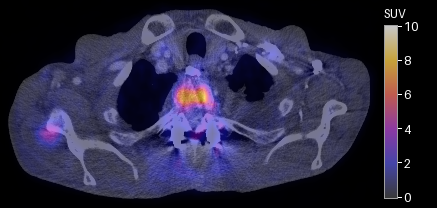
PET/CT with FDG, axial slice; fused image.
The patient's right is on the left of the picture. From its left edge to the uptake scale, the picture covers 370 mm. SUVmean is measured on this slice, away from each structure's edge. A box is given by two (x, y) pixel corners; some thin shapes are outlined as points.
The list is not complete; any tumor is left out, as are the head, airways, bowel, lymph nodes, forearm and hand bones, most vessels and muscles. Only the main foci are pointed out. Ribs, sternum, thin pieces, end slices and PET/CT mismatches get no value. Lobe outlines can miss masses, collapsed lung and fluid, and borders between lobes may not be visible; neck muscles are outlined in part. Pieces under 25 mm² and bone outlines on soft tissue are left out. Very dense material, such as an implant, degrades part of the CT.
The slice passes through the thoracic inlet.
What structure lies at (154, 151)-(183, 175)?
Right deep back muscles, SUVmean 1.7.
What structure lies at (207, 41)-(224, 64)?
Left thyroid lobe, SUVmean 1.1.
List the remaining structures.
Left scapula: outline (330, 100) (343, 103) (346, 110) (330, 120) (328, 134) (321, 145) (318, 168) (311, 168) (318, 150) (312, 139) (302, 137) (273, 150) (290, 134) (307, 134) (316, 129) (324, 105); SUVmean 0.7
Right thyroid lobe: (167, 30)-(191, 61); SUVmean 1.0
Right upper lobe: (122, 68)-(166, 130); SUVmean 0.4
Left clavicle: (205, 14)-(243, 40); SUVmean 0.5
Left deep back muscles: (204, 153)-(224, 163)
Left ribs: (256, 55)-(277, 74) and (280, 98)-(292, 116) and outline (224, 117) (252, 129) (283, 131) (264, 144) (229, 128) (224, 123)
Left upper lobe: (230, 66)-(268, 100)
Right clavicle: (142, 14)-(173, 43); SUVmean 0.6
Right scapula: outline (55, 110) (68, 116) (79, 138) (97, 137) (115, 147) (135, 165) (135, 177) (133, 169) (125, 165) (123, 159) (108, 148) (95, 146) (84, 154) (85, 166) (95, 184) (85, 184) (83, 166) (69, 149) (65, 137) (46, 128); SUVmean 1.3
Vertebra: (184, 81)-(212, 106)
Right ribs: (115, 63)-(131, 85) and (104, 109)-(117, 122) and outline (171, 110) (172, 116) (162, 128) (157, 132) (158, 130) (153, 128) (134, 142) (119, 143) (110, 136) (112, 132) (130, 134) (144, 131)
Increased uptake in the chest, near the midline covers (173, 78)-(217, 140) (peak SUV 8.2 in this picture). A focus of increased uptake lies at the level of the lower neck or upper chest, 15 cm right of the midline, next to the right scapula, at (39, 126)-(59, 142); peak SUV 4.1 in this picture. A focus of increased uptake lies in the lower neck or upper chest, left of the midline, next to a left rib, at (218, 122)-(223, 129); peak SUV 3.1 in this picture. There is a focus of increased uptake in the lower neck or upper chest, left of the midline, next to the left deep back muscles (peak SUV 2.9 in this picture), at (215, 145)-(219, 155).